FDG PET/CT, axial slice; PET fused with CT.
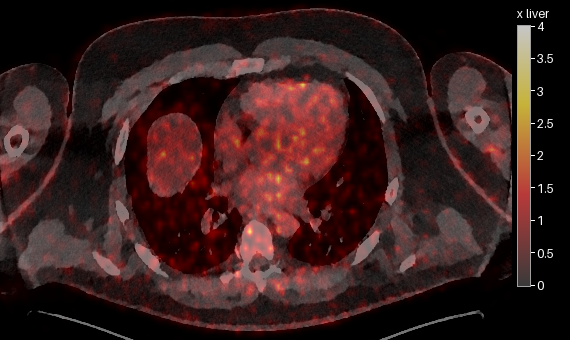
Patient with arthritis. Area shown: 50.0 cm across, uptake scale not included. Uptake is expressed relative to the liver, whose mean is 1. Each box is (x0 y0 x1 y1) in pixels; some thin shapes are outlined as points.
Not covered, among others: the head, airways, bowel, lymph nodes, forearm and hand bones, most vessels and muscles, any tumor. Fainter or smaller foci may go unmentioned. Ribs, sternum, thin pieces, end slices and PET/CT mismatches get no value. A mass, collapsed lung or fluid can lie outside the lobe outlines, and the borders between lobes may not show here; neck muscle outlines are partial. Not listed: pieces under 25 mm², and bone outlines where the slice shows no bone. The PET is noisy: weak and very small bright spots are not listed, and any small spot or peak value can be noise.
Level of the lung bases and upper abdomen.
| Structure | Location | Uptake |
|---|---|---|
| liver | (144 114 200 199) | here 0.9 times the whole liver's mean |
| left lower lobe | (288 191 384 267) | mean uptake 0.4 times the liver's |
| right lower lobe | (130 188 241 274) | mean uptake 0.5 times the liver's |
| right middle lobe | outline 190,79 237,80 221,100 215,114 211,196 198,202 192,192 187,191 204,165 206,143 198,119 183,108 161,111 149,120 143,132 142,187 130,193 126,185 126,143 133,123 164,88 | mean uptake 0.2 times the liver's |
| left upper lobe | (307 82 387 199) | mean uptake 0.3 times the liver's |
| myocardium | outline 317,83 331,84 344,98 347,129 333,165 322,174 309,175 304,170 320,163 334,142 337,131 334,101 327,94 314,95 302,107 296,128 288,137 275,135 274,130 284,119 292,101 309,84 | mean uptake 0.9 times the liver's |
| left atrium | (237 158 302 208) | mean uptake 1.1 times the liver's |
| right atrium | (214 120 243 166) | mean uptake 1.0 times the liver's |
| left ventricle | (272 95 336 171) | mean uptake 1.2 times the liver's |
| right ventricle | (238 78 308 131) | mean uptake 0.9 times the liver's |
| aorta | (275 212 298 236) and (245 139 264 161) | mean uptake 0.9 times the liver's |
| left deep back muscles | (268 275 307 296) | mean uptake 0.8 times the liver's |
| right deep back muscles | (208 278 256 300) | mean uptake 0.6 times the liver's |
| left humerus | (467 106 489 131) | mean uptake 0.4 times the liver's |
| right humerus | (3 125 28 156) | mean uptake 0.4 times the liver's |
| left scapula | (402 257 413 268) | - |
| right scapula | (95 254 117 274) | - |
| sternum | (232 58 264 75) | - |
| vertebrae (parts of two levels) | (241 223 274 262) and (238 268 280 280) and (221 274 229 282) and (256 283 264 291) | mean uptake 0.9 times the liver's |
| right ribs | (115 116 128 162) and (115 200 128 220) and (134 243 162 272) | - |
| left ribs | outline 347,73 370,89 382,111 384,120 378,115 365,93 and (386 176 397 202) and outline 375,230 379,232 379,236 373,248 364,259 355,263 361,244 | - |